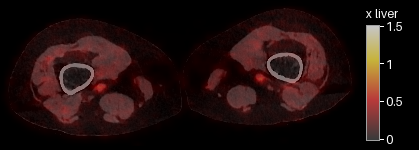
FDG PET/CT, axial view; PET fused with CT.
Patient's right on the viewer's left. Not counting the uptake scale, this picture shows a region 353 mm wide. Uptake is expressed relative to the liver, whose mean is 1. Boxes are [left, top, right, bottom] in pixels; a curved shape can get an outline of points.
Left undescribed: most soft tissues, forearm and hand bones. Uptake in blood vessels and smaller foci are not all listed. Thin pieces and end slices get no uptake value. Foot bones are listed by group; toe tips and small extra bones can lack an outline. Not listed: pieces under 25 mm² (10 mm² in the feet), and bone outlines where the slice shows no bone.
Thigh level.
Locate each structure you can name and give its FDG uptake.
Left femur [267, 52, 302, 81]: mean uptake 0.1 times the liver's. Right femur, [59, 62, 94, 94], mean uptake 0.1 times the liver's.